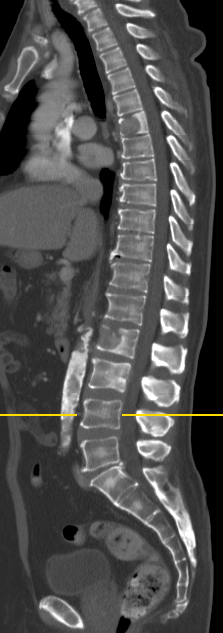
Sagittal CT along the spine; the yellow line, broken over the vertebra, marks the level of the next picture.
The line runs through the body of L4.
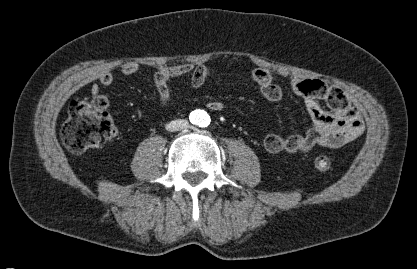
CT, axial slice, soft-tissue window.
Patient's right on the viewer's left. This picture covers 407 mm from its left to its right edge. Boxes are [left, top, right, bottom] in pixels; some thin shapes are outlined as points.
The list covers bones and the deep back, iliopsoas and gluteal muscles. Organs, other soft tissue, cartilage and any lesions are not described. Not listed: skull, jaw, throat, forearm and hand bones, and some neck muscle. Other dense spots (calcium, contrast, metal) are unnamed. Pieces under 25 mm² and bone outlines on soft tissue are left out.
| Structure | Location |
|---|---|
| L4 vertebra | outline 188,134 210,137 216,143 222,175 236,185 226,182 214,184 211,190 207,187 198,190 196,219 192,216 194,203 191,193 185,187 177,190 174,184 155,181 168,172 169,148 174,140 |
| left deep back muscles | [203, 193, 264, 241] |
| right deep back muscles | [118, 190, 191, 239] |
| left psoas | [226, 140, 259, 184] |
| right psoas | [134, 137, 164, 178] |